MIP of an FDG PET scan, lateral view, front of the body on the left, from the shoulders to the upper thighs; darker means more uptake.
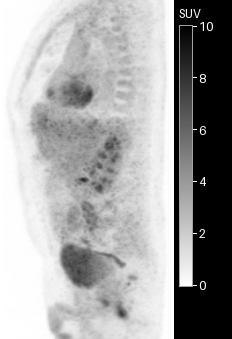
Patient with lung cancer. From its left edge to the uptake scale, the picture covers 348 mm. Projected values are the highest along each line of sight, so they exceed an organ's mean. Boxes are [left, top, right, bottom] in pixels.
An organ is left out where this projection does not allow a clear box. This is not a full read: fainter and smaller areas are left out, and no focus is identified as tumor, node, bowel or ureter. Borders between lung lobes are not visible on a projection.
[{"structure": "heart", "location": "[38, 68, 101, 114]", "uptake": "peak SUV 8.0 in this picture"}, {"structure": "liver", "location": "[24, 104, 121, 192]", "uptake": "projected value about SUV 3.7"}, {"structure": "urinary bladder", "location": "[59, 244, 124, 291]", "uptake": "peak SUV 7.8 in this picture"}, {"structure": "kidney region", "location": "[81, 131, 125, 201]", "uptake": "peak SUV 7.3 in this picture"}]
There is a focus of increased uptake at the level of the abdomen (peak SUV 8.6 in this picture), at [77, 176, 89, 183].
Further areas of uptake project over the abdomen or pelvis at [80, 200, 97, 231], [114, 301, 126, 318], [100, 298, 109, 306] and [81, 238, 88, 245]; brightest of these: peak SUV 7.7 in this picture.